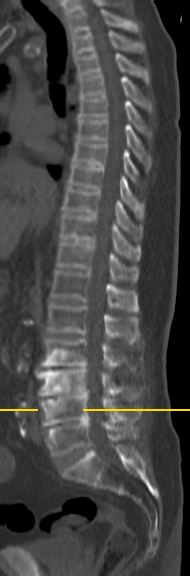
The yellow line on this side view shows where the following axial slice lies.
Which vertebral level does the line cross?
The slice is at L4.
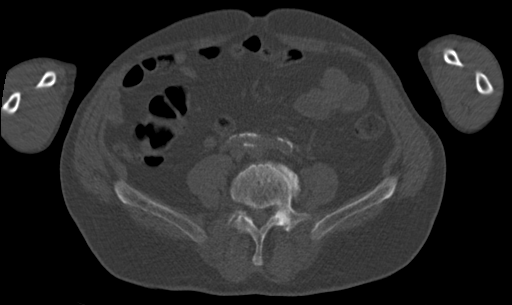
Transverse CT slice, bone window.
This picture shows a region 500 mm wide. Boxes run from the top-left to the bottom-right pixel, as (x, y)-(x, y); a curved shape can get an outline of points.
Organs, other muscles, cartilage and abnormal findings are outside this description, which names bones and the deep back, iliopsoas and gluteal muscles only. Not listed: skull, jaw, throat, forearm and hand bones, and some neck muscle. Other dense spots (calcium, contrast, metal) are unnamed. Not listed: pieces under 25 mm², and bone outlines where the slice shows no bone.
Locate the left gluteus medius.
Outline (375, 210) (382, 212) (371, 223) (359, 229) (335, 233) (337, 228) (345, 222) (354, 218) (364, 218).
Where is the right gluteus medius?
At (124, 208)-(183, 240).
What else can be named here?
Right ilium: outline (120, 179) (152, 201) (190, 219) (207, 236) (205, 240) (197, 243) (173, 223) (140, 207) (123, 203) (114, 190) (114, 182)
Right deep back muscles: (206, 225)-(251, 277)
Right psoas: (189, 154)-(230, 204)
L4 vertebra: (231, 164)-(308, 264)
Part of L5: (228, 211)-(243, 223)
Left deep back muscles: (268, 233)-(314, 278)
Left ilium: outline (388, 176) (397, 177) (394, 192) (388, 198) (352, 213) (319, 240) (311, 237) (312, 228) (326, 214) (357, 201)
Left psoas: (303, 164)-(336, 206)